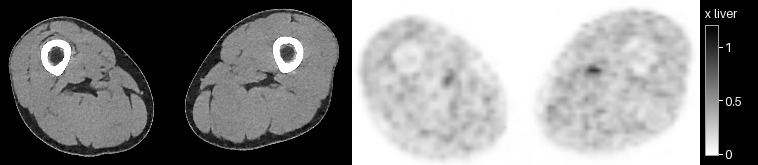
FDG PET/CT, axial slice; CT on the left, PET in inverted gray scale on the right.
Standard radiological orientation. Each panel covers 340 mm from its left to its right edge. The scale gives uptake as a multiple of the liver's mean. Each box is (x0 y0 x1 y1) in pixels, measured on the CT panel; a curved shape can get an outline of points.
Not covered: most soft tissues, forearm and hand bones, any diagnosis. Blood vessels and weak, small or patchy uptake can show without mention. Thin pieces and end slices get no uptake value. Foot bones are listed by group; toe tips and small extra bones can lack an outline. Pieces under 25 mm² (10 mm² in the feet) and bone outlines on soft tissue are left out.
Thigh level.
The left femur is at (273 35 304 73), mean uptake 0.2 times the liver's. The right femur is at (41 39 70 74), mean uptake 0.1 times the liver's.